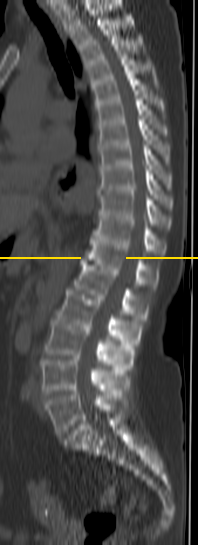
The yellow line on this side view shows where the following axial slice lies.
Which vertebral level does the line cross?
The line crosses the T12 vertebral body.
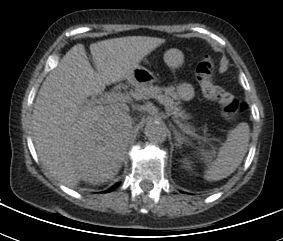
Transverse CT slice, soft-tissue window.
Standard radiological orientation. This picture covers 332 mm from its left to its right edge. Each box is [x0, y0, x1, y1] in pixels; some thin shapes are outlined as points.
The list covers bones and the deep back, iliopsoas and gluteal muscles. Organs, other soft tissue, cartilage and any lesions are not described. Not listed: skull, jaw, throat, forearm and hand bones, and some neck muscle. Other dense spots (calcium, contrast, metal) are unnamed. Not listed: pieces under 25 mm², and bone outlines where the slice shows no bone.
Anatomy:
- T12 vertebra: [130, 149, 163, 197]
- Left 8th rib: [241, 74, 249, 90]
- Left 9th rib: [252, 105, 258, 120]
- Left 10th rib: [245, 148, 254, 169]
- Left 11th rib: [205, 193, 220, 202]
- Left 12th rib: [163, 183, 168, 191]
- Right 8th rib: [45, 60, 52, 70]
- Right 9th rib: [28, 89, 34, 105]
- Right 10th rib: [28, 138, 37, 161]
- Right 11th rib: [61, 186, 80, 198]
- Right 12th rib: [121, 177, 130, 188]
- Left deep back muscles: [151, 197, 194, 216]
- Right deep back muscles: [93, 193, 138, 211]